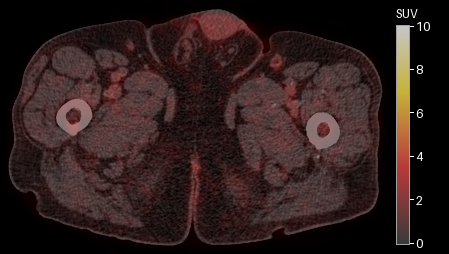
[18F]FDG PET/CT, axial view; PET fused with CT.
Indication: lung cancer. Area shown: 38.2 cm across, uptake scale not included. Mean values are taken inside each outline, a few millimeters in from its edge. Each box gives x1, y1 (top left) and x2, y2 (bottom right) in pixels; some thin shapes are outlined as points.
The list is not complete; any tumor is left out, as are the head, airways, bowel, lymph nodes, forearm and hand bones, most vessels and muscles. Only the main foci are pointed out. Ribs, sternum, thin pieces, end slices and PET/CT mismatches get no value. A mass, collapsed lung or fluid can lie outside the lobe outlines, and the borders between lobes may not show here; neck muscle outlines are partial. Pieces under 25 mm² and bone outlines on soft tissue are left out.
Level of the upper thighs, below the pelvic bones.
[{"structure": "left gluteus maximus", "location": "x1=270 y1=170 x2=337 y2=216", "uptake": "SUVmean 0.6"}, {"structure": "right gluteus maximus", "location": "x1=48 y1=157 x2=131 y2=221", "uptake": "SUVmean 0.6"}, {"structure": "left femur", "location": "x1=306 y1=112 x2=339 y2=149", "uptake": "SUVmean 1.0"}, {"structure": "right femur", "location": "x1=56 y1=99 x2=91 y2=134", "uptake": "SUVmean 1.1"}]